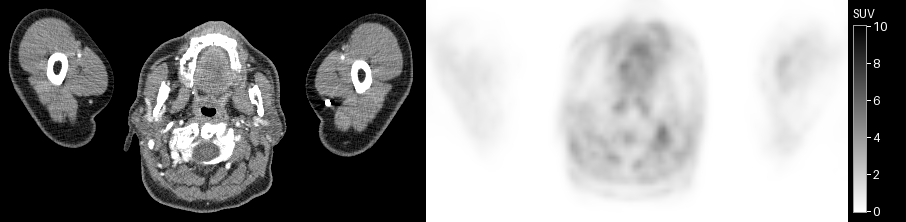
PET/CT with FDG, axial slice; left: CT; right: PET, darker meaning more uptake.
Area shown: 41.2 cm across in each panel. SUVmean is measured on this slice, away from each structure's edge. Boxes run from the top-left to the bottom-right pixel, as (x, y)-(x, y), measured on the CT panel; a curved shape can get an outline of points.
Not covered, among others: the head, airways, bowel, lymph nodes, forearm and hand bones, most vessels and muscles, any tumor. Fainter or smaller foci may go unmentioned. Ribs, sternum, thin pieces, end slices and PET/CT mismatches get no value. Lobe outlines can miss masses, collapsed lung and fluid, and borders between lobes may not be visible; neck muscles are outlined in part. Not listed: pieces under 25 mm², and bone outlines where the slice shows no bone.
Level of the upper cervical spine.
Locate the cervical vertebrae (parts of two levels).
At (171, 124)-(197, 148) and (201, 124)-(224, 137) and (218, 129)-(234, 159).
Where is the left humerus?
At (351, 59)-(371, 93).
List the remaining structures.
Right humerus: (47, 52)-(67, 84)
Focal uptake at the level of the upper neck, left of the midline, next to the spine, at (230, 122)-(246, 160): peak SUV 5.1 in this picture. Increased uptake at the level of the upper neck, over 4 cm in front of the spine covers (186, 25)-(244, 115) (peak SUV 5.0 in this picture). Focal uptake at the level of the upper neck, right of the midline, beside the spine, at (179, 152)-(192, 162): peak SUV 3.5 in this picture. Focal uptake at the level of the upper neck, near the midline, next to the spine, at (197, 132)-(208, 143): peak SUV 3.3 in this picture. There is a focus of increased uptake at the level of the upper neck, far right of the midline (peak SUV 3.3 in this picture), at (144, 139)-(153, 156). Focal uptake at the level of the upper neck, far left of the midline, at (247, 150)-(261, 160): peak SUV 3.0 in this picture. At the edge of a vertebra, degenerative change or muscle can take up FDG; infection, inflammation or a tumor can look the same.